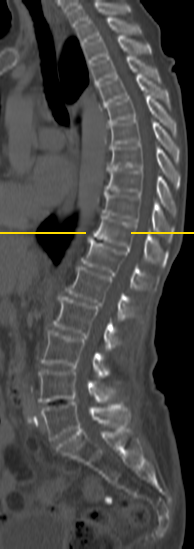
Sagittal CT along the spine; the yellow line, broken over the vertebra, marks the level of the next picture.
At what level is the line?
The slice is at T11.
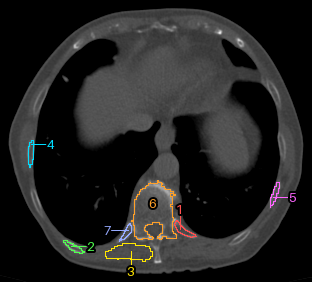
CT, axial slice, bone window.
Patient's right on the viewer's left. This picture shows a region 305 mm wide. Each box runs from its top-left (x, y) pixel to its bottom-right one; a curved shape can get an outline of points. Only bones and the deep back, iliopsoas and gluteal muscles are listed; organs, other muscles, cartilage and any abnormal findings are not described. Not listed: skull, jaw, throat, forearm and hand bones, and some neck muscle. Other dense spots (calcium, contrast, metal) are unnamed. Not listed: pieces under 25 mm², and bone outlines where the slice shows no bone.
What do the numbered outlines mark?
1: left 11th rib
2: right 10th rib
3: right deep back muscles
4: right 8th rib
5: left 9th rib
6: T11 vertebra
7: right 11th rib
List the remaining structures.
Part of T10: (150, 242) to (161, 262)
Left 6th rib: (236, 37) to (242, 47)
Left 7th rib: (267, 82) to (279, 107)
Left 8th rib: (277, 134) to (284, 159)
Left 10th rib: (230, 230) to (249, 245)
Right 6th rib: (73, 40) to (81, 50)
Right 7th rib: (33, 88) to (47, 116)
Right 9th rib: (31, 189) to (42, 216)
Left deep back muscles: (163, 240) to (221, 259)